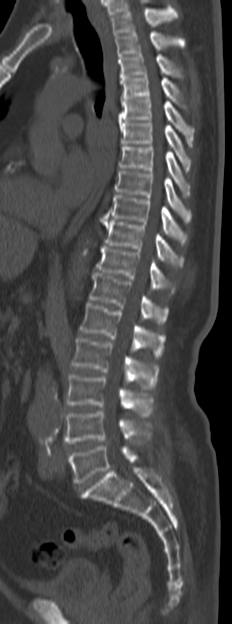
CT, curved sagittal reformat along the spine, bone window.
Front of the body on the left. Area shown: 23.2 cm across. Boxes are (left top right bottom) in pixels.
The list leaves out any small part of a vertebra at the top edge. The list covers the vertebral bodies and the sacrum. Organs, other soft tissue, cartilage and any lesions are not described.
Vertebral levels from the top down:
C7: (106 0 127 14) (only partly shown)
T1: (113 15 133 32)
T2: (116 36 138 53)
T3: (122 57 144 77)
T4: (123 78 148 98)
T5: (123 99 150 119)
T6: (120 123 151 143)
T7: (122 147 152 170)
T8: (117 173 152 195)
T9: (113 198 149 220)
T10: (108 222 143 247)
T11: (99 249 138 275)
T12: (91 275 130 304)
L1: (82 306 119 335)
L2: (74 339 110 368)
L3: (66 375 104 404)
L4: (66 414 104 442)
L5: (70 447 107 481)
Sacrum and coccyx: (81 468 182 614)